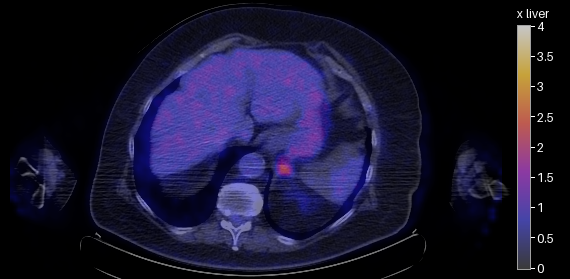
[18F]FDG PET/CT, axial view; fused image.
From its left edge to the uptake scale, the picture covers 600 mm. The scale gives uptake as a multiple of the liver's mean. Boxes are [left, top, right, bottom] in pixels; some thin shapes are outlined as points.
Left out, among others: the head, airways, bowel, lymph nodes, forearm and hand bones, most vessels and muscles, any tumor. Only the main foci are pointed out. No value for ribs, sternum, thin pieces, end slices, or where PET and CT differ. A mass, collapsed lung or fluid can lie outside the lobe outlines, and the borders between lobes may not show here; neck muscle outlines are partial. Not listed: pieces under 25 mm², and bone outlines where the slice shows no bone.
Level of the lung bases and upper abdomen.
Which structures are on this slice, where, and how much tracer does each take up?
Left adrenal at [282, 164, 295, 177]. The liver is at [152, 48, 324, 174], mean uptake on this slice 0.9 times the whole liver's mean. Lower lobe of the left lung at outline 369,133 370,152 363,183 351,199 350,207 333,220 360,182 369,151 366,146 and [265, 202, 313, 238]. Lower lobe of the right lung outline 177,79 176,87 166,92 155,107 147,129 147,168 164,197 183,201 197,196 214,179 225,151 232,148 252,148 229,166 220,181 208,216 191,225 175,225 161,218 139,193 134,173 134,140 142,121 152,101: about 0.3 x liver. Spleen [301, 144, 361, 202]: about 0.7 x liver. Stomach with its contents, [269, 98, 320, 157], about 1.0 x liver. Aorta [238, 152, 264, 177]: about 0.8 x liver. The IVC is at [232, 130, 242, 139]. Left paraspinal muscles, [240, 230, 278, 251], about 0.4 x liver. The right paraspinal muscles are at [193, 226, 230, 245], about 0.3 x liver. The vertebrae (parts of two levels) are at [223, 184, 259, 201] and [218, 203, 248, 215] and outline 222,222 229,223 235,228 243,225 249,226 249,229 243,230 238,234 235,242 237,249 233,249 233,236 228,229 222,226. The right ribs are at [144, 98, 151, 111] and [129, 138, 133, 156] and [136, 194, 151, 213] and [171, 228, 191, 233]. Left ribs: [371, 130, 375, 145] and [366, 166, 372, 180] and [332, 209, 354, 226] and [277, 237, 295, 243].